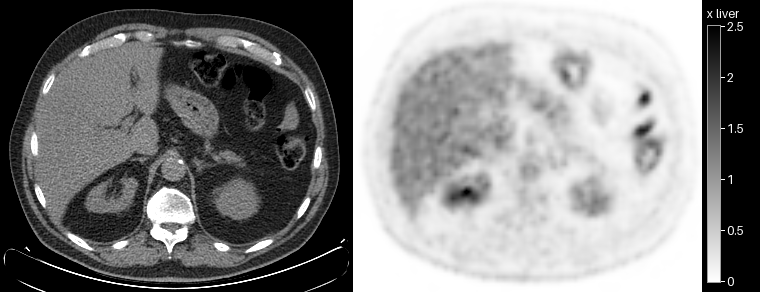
[18F]FDG PET/CT, axial view; CT on the left, PET in inverted gray scale on the right.
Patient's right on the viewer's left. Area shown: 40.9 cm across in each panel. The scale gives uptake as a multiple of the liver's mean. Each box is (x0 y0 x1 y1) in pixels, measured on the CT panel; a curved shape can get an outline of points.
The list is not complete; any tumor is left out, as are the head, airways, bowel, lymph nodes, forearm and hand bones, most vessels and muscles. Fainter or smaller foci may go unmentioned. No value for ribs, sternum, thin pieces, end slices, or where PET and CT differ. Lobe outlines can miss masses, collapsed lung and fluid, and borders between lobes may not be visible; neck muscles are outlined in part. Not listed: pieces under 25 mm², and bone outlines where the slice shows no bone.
Abdominal level.
[{"structure": "left adrenal", "location": "(193 158 211 172)"}, {"structure": "right adrenal", "location": "(131 156 148 163)"}, {"structure": "left kidney", "location": "(216 178 257 219)", "uptake": "about 1.0 x liver"}, {"structure": "right kidney", "location": "(87 178 137 213)", "uptake": "about 1.2 x liver"}, {"structure": "liver", "location": "(38 42 164 219)", "uptake": "mean uptake on this slice 1.0 times the whole liver's mean"}, {"structure": "pancreas", "location": "(221 151 246 167)"}, {"structure": "stomach with its contents", "location": "(167 85 219 140)", "uptake": "about 0.8 x liver"}, {"structure": "aorta", "location": "(161 158 184 181)", "uptake": "about 0.8 x liver"}, {"structure": "IVC", "location": "(136 142 157 154)"}, {"structure": "portal or splenic vein", "location": "(101 115 134 137) and (212 155 223 163)"}, {"structure": "left paraspinal muscles", "location": "(174 241 231 265)", "uptake": "about 0.3 x liver"}, {"structure": "right paraspinal muscles", "location": "(108 238 164 263)", "uptake": "about 0.3 x liver"}, {"structure": "vertebrae (parts of two levels)", "location": "(148 189 193 233) and (177 228 186 233) and (152 233 186 251)", "uptake": "about 0.5 x liver"}, {"structure": "right ribs", "location": "(43 75 53 93) and (31 133 36 154) and (35 186 44 206) and (68 234 91 250) and (112 241 126 248)"}, {"structure": "left ribs", "location": "(305 88 314 109) and (314 148 320 167) and (297 198 309 217) and (247 240 271 252) and (215 243 228 250)"}]
Increased uptake in or close to the right kidney lies at (108 189 118 196); peak above the display maximum of 2.5 x liver.